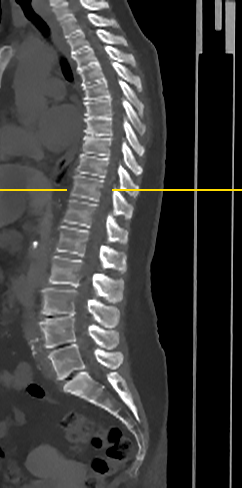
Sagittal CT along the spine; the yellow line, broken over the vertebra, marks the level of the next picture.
The line runs through the body of T11.
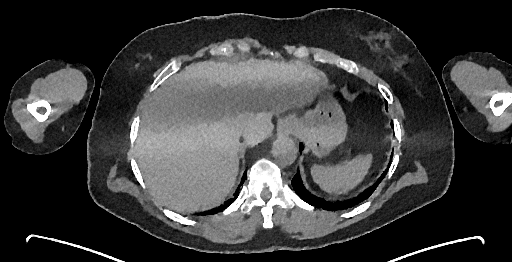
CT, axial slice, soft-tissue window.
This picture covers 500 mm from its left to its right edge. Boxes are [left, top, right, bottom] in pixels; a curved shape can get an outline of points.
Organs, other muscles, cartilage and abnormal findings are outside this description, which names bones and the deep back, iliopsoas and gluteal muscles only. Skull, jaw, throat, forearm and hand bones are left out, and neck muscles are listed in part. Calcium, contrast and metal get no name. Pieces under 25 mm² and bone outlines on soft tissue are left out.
On this slice:
Part of T10: [261, 208, 271, 227]
T11 vertebra: [241, 159, 293, 212]
Left 6th rib: [345, 62, 357, 72]
Left 7th rib: [378, 85, 391, 102]
Left 8th rib: [394, 119, 400, 141]
Left 9th rib: [389, 156, 397, 176]
Left 10th rib: [341, 202, 370, 216]
Left 11th rib: [284, 186, 314, 210]
Right 7th rib: [151, 62, 177, 90]
Right 8th rib: [131, 117, 139, 142]
Right 9th rib: [132, 159, 143, 187]
Right 10th rib: [164, 211, 194, 224]
Right 11th rib: [222, 188, 247, 213]
Left humerus: [490, 92, 511, 115]
Right humerus: [26, 99, 49, 121]
Left deep back muscles: [272, 208, 331, 233]
Right deep back muscles: [206, 211, 262, 239]